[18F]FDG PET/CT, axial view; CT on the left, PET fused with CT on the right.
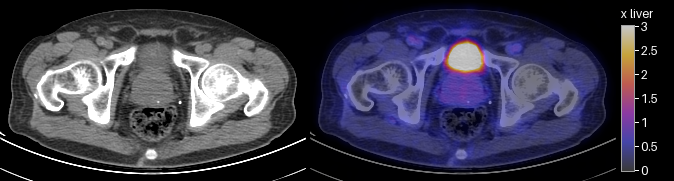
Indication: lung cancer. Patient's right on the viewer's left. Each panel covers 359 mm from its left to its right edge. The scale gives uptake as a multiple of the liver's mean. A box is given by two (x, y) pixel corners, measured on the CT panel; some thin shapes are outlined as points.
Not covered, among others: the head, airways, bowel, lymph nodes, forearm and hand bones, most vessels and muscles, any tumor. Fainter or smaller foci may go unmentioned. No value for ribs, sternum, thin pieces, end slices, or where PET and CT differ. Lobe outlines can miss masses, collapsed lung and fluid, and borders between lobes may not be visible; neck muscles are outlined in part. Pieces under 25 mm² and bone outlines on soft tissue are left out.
Pelvic level.
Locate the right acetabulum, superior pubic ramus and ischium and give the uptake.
Outline (131, 48) (135, 48) (133, 59) (128, 64) (121, 65) (113, 76) (108, 121) (101, 123) (93, 120) (82, 99) (107, 81) (101, 60); mean uptake 0.4 times the liver's.
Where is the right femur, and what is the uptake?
At (35, 60)-(101, 110); mean uptake 0.2 times the liver's.
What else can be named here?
Right iliopsoas: (73, 40)-(97, 56); mean uptake 0.4 times the liver's
Left iliopsoas: (212, 43)-(239, 61); mean uptake 0.3 times the liver's
Left femoral vein: (195, 45)-(204, 54)
Right femoral artery: (97, 37)-(104, 44)
Right femoral vein: (104, 40)-(112, 48)
Left femur: (202, 63)-(267, 115); mean uptake 0.1 times the liver's
Left acetabulum, superior pubic ramus and ischium: outline (173, 51) (208, 62) (208, 66) (197, 78) (197, 86) (219, 100) (223, 106) (200, 125) (190, 124) (191, 78) (183, 67) (174, 62); mean uptake 0.3 times the liver's
Left gluteus maximus: (166, 116)-(268, 155); mean uptake 0.3 times the liver's
Right gluteus maximus: (33, 112)-(132, 153); mean uptake 0.3 times the liver's
Left femoral artery: (204, 44)-(211, 51)
Coccyx or lowest sacrum: (146, 149)-(156, 158)
Urinary bladder: (138, 44)-(169, 73); peak above 3 times the liver's mean, the top of the scale